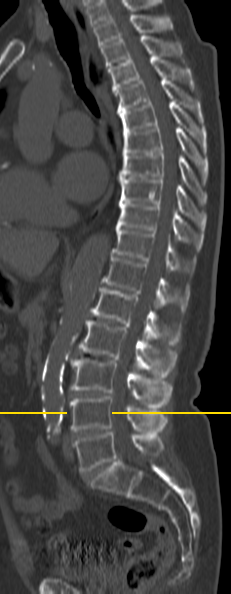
Sagittal CT along the spine; the yellow line, broken over the vertebra, marks the level of the next picture.
The line crosses the L4 vertebral body.
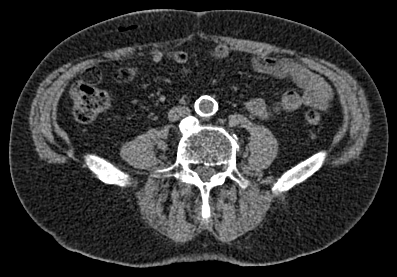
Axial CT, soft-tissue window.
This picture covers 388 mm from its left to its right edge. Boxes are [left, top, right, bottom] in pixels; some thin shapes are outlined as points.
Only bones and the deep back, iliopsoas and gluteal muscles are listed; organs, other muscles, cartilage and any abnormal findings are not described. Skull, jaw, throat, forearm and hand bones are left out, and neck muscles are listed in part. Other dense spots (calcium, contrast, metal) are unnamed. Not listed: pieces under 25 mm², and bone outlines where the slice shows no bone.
L4 vertebra at outline 193,118 201,127 223,129 234,140 235,168 247,181 241,186 225,176 223,183 212,186 207,195 207,217 202,217 202,195 197,185 175,176 153,176 153,173 176,162 179,141 184,136 181,129. The left ilium is at outline 321,150 326,152 326,156 312,174 277,194 272,191 273,184 287,170. The right ilium is at [84, 155, 129, 185]. The left deep back muscles are at [213, 189, 269, 237]. The right deep back muscles are at [139, 183, 198, 239]. Left psoas: [245, 123, 275, 171]. Right psoas at [124, 130, 166, 168].